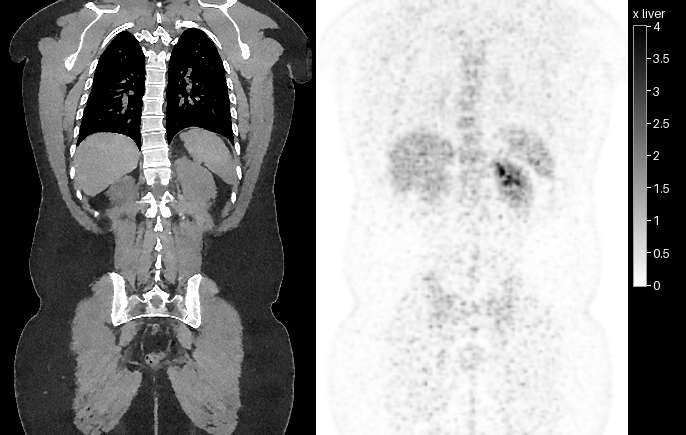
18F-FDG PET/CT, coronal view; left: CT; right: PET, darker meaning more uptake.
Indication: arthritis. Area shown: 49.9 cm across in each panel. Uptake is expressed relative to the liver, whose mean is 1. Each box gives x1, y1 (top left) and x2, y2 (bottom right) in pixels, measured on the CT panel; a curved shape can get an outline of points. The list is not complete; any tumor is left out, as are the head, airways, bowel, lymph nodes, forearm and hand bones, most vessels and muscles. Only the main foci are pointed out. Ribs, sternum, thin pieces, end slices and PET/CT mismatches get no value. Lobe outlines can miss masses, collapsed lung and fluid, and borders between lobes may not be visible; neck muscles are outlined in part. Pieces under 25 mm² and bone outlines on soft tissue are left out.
The plane lies in the back part of the trunk.
The left kidney is at x1=175 y1=156 x2=216 y2=206, about 1.9 x liver. Right kidney: x1=105 y1=175 x2=134 y2=199. Liver x1=75 y1=131 x2=139 y2=195: mean uptake on this slice 1.0 times the whole liver's mean. Lower lobe of the left lung x1=166 y1=46 x2=233 y2=141: about 0.3 x liver. Lower lobe of the right lung, x1=77 y1=54 x2=144 y2=146, about 0.3 x liver. Upper lobe of the left lung, x1=174 y1=26 x2=226 y2=88, about 0.3 x liver. The upper lobe of the right lung is at x1=93 y1=30 x2=143 y2=81, about 0.3 x liver. Spleen x1=180 y1=127 x2=235 y2=183: about 0.9 x liver. Left paraspinal muscles x1=161 y1=214 x2=199 y2=288 and x1=161 y1=7 x2=178 y2=31: about 0.2 x liver. Right paraspinal muscles x1=115 y1=215 x2=156 y2=291 and x1=139 y1=11 x2=156 y2=31: about 0.2 x liver. Left gluteus maximus x1=169 y1=301 x2=239 y2=433: about 0.2 x liver. Right gluteus maximus, x1=74 y1=297 x2=137 y2=431, about 0.2 x liver. Left gluteus medius, x1=200 y1=277 x2=218 y2=318, about 0.2 x liver. Right gluteus medius, x1=94 y1=274 x2=112 y2=314, about 0.2 x liver. Left iliac bone x1=185 y1=272 x2=201 y2=326: about 0.7 x liver. Right iliac bone x1=108 y1=271 x2=125 y2=324: about 0.6 x liver. Sacrum, x1=123 y1=285 x2=186 y2=320, about 0.6 x liver. Left scapula outline 227,0 235,0 233,2 233,3 228,7 228,14 231,17 231,18 235,21 235,23 237,24 237,26 238,27 238,33 239,34 239,38 241,40 242,40 243,42 246,42 248,46 248,48 249,49 249,53 248,54 248,56 244,56 243,55 243,50 241,49 241,46 239,43 239,40 238,39 238,30 236,29 236,25 234,23 233,20 231,19 230,17 228,15 227,15 225,13 225,12 223,10 222,10 221,8 220,8 219,6 217,6 216,5 212,5 211,4 201,4 200,3 200,1 204,1 205,2 210,2 211,4 223,4 224,2: about 0.3 x liver. Right scapula outline 87,1 92,1 98,9 114,9 118,5 118,8 114,11 102,11 86,27 76,56 70,68 67,68 65,65 66,57 77,49 81,32 96,14 86,4: about 0.5 x liver. Vertebrae (parts of 17 levels), x1=156 y1=1 x2=160 y2=5 and x1=157 y1=12 x2=160 y2=21 and x1=175 y1=20 x2=179 y2=26 and x1=152 y1=25 x2=168 y2=35 and x1=142 y1=29 x2=157 y2=41 and x1=161 y1=35 x2=170 y2=44 and x1=146 y1=50 x2=165 y2=68 and x1=145 y1=69 x2=165 y2=83 and x1=144 y1=84 x2=164 y2=98 and x1=142 y1=99 x2=162 y2=113 and x1=141 y1=115 x2=163 y2=130 and x1=141 y1=130 x2=167 y2=146 and x1=142 y1=147 x2=169 y2=165 and x1=143 y1=167 x2=169 y2=185 and x1=161 y1=190 x2=172 y2=215 and x1=141 y1=192 x2=155 y2=215 and x1=166 y1=206 x2=170 y2=215 and x1=145 y1=207 x2=150 y2=215 and x1=180 y1=212 x2=184 y2=218 and x1=154 y1=215 x2=162 y2=229 and x1=154 y1=237 x2=160 y2=249 and x1=155 y1=254 x2=160 y2=266 and x1=154 y1=270 x2=159 y2=279, about 0.9 x liver. Right ribs at outline 129,22 131,22 131,26 116,31 114,35 112,35 111,38 108,39 106,43 102,46 104,40 110,34 110,32 117,29 121,25 128,24 and x1=133 y1=32 x2=142 y2=39 and x1=142 y1=47 x2=147 y2=55 and x1=90 y1=59 x2=96 y2=73 and x1=85 y1=77 x2=91 y2=89 and x1=80 y1=94 x2=87 y2=103 and x1=77 y1=109 x2=82 y2=118 and x1=74 y1=126 x2=78 y2=136 and x1=70 y1=145 x2=74 y2=156 and x1=70 y1=167 x2=73 y2=178 and x1=77 y1=191 x2=81 y2=198 and x1=94 y1=211 x2=97 y2=215. Left ribs at outline 183,21 192,21 196,25 201,26 202,29 211,32 215,36 219,46 214,43 214,40 205,31 195,28 194,26 185,26 180,24 and x1=171 y1=37 x2=176 y2=44 and x1=166 y1=52 x2=169 y2=59 and x1=223 y1=60 x2=229 y2=73 and x1=226 y1=79 x2=231 y2=88 and x1=229 y1=94 x2=234 y2=103 and x1=230 y1=107 x2=235 y2=118 and x1=232 y1=122 x2=237 y2=135 and x1=235 y1=142 x2=238 y2=154 and x1=236 y1=166 x2=240 y2=179 and x1=232 y1=191 x2=234 y2=201.
On PET there is increased uptake at x1=179 y1=162 x2=204 y2=186 and x1=199 y1=171 x2=203 y2=175, in or next to the left kidney (highest among them: peak above the display maximum of 4 x liver).